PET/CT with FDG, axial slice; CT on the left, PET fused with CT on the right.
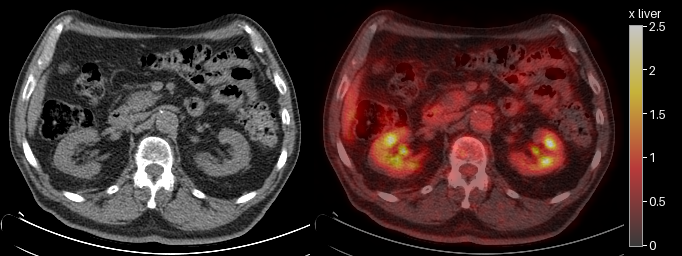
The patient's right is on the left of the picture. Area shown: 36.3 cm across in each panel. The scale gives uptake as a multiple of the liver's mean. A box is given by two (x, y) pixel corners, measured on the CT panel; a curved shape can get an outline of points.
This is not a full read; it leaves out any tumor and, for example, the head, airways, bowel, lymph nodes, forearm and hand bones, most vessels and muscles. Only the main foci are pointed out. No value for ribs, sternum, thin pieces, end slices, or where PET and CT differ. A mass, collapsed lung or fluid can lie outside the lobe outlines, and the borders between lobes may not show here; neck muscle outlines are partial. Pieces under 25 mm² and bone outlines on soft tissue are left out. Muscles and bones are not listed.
Abdomen.
| Structure | Location | Uptake |
|---|---|---|
| gallbladder | (59, 64)-(67, 72) | - |
| left kidney | (195, 128)-(249, 175) | mean uptake 1.2 times the liver's |
| right kidney | (54, 128)-(100, 177) | mean uptake 1.2 times the liver's |
| liver | (27, 76)-(47, 134) | here 0.9 times the whole liver's mean |
| pancreas | (124, 90)-(158, 111) | mean uptake 0.7 times the liver's |
| aorta | (155, 111)-(177, 131) | mean uptake 0.8 times the liver's |
| inferior vena cava | (127, 113)-(145, 122) | - |
Increased uptake in or close to the left kidney lies at (229, 158)-(234, 163) and (232, 140)-(239, 146); highest among them: peak over 2.5 x liver, where the scale ends. Increased uptake in or close to the right kidney lies at (73, 136)-(79, 144) and (88, 148)-(91, 152); brightest of these: peak uptake 2.4 times the liver's mean.